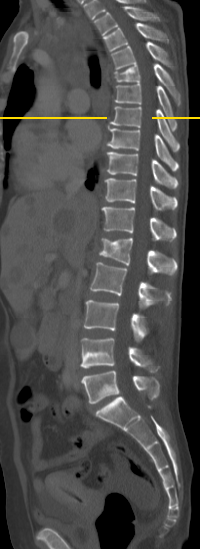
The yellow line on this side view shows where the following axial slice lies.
The slice is at T8.
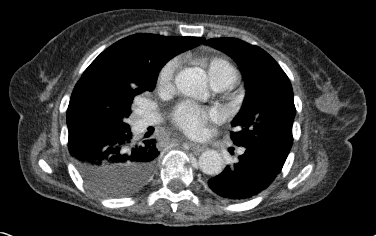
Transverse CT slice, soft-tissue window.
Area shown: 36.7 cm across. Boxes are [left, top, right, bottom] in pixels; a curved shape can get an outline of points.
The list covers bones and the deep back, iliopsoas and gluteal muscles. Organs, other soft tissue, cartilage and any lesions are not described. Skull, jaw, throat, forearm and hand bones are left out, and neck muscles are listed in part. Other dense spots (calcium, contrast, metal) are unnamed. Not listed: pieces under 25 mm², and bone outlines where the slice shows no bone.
Anatomy:
Part of T7: [171, 203, 176, 210]
T8 vertebra: [147, 151, 201, 205]
Left 4th rib: [278, 61, 292, 79]
Left 5th rib: [293, 97, 300, 110]
Left 6th rib: [293, 121, 300, 137]
Left 7th rib: [283, 152, 292, 176]
Left 8th rib: [229, 197, 260, 210]
Right 4th rib: [79, 46, 105, 71]
Right 5th rib: [59, 95, 68, 111]
Right 6th rib: [61, 126, 68, 143]
Right 7th rib: [69, 165, 81, 190]
Right 8th rib: [102, 198, 131, 207]
Sternum: [179, 25, 203, 35]
Left scapula: [288, 165, 311, 187]
Right scapula: [39, 160, 50, 172]
Left deep back muscles: [179, 201, 217, 217]
Right deep back muscles: [133, 200, 169, 214]